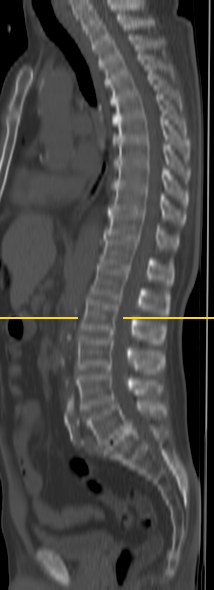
Sagittal CT along the spine; the yellow line, broken over the vertebra, marks the level of the next picture.
The line runs through the body of L2.
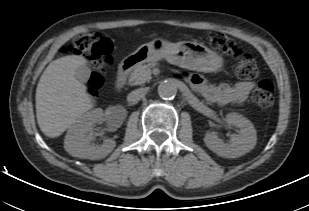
Transverse CT slice, soft-tissue window.
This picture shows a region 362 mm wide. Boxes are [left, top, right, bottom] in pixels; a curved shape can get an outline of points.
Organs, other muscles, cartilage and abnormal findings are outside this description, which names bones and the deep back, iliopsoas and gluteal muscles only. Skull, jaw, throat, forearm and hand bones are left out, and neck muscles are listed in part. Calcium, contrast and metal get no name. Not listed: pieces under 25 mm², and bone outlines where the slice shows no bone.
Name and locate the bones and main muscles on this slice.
| Structure | Location |
|---|---|
| L2 vertebra | [123, 104, 191, 154] |
| left 11th rib | [266, 135, 275, 149] |
| right 11th rib | [36, 134, 48, 149] |
| left deep back muscles | [164, 152, 218, 186] |
| right deep back muscles | [96, 154, 153, 184] |
| left psoas | [180, 113, 191, 141] |
| right psoas | [126, 114, 138, 140] |